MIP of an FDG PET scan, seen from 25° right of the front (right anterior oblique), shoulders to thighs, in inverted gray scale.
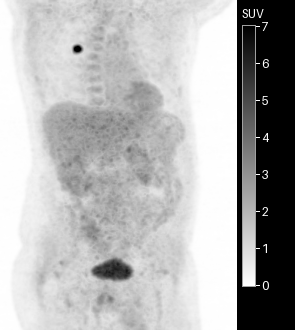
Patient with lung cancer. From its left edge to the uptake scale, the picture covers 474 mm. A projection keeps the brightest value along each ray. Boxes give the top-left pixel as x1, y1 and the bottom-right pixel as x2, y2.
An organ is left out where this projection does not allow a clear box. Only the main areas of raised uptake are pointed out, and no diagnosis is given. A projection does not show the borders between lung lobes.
Visible uptake, head to foot:
- Liver: x1=40 y1=102 x2=165 y2=183; around SUV 2.5 as projected
- Left kidney: x1=120 y1=140 x2=158 y2=189; SUV up to 4.1 here
- Right kidney: x1=53 y1=151 x2=99 y2=198; SUV up to 3.7 here
- Bladder: x1=89 y1=256 x2=136 y2=284; SUV up to 6.3 here
Focal uptake in the right lung field, in or next to the upper lobe of the right lung, at x1=71 y1=44 x2=83 y2=54: peak above the display maximum of SUV 7.